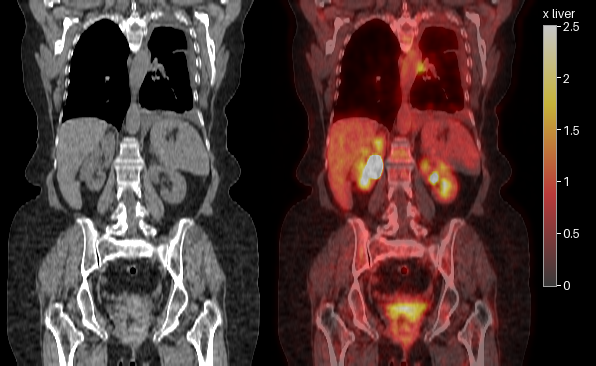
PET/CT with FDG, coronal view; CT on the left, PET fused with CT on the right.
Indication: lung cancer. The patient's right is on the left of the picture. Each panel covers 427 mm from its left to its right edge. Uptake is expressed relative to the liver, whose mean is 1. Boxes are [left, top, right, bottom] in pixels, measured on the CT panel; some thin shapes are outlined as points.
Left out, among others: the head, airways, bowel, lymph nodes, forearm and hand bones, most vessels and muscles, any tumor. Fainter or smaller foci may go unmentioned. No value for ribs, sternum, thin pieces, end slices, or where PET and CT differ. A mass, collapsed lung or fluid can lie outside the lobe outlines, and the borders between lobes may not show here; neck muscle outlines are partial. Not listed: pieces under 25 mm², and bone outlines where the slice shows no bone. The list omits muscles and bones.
The plane lies in the middle of the trunk.
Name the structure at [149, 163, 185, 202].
Left kidney, mean uptake 1.3 times the liver's.
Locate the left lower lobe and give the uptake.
At [140, 44, 192, 112]; mean uptake 0.3 times the liver's.
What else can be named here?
Right lower lobe: [62, 34, 129, 127]; mean uptake 0.2 times the liver's
Liver: [56, 116, 106, 209]; mean uptake on this slice 1.0 times the whole liver's mean
Spleen: [150, 119, 209, 174]; mean uptake 0.8 times the liver's
Right kidney: [80, 135, 114, 190]; mean uptake 1.8 times the liver's
Aorta: [126, 50, 149, 134]; mean uptake 0.9 times the liver's
Left upper lobe: [150, 25, 186, 58]; mean uptake 0.4 times the liver's
Right upper lobe: [79, 19, 121, 46]; mean uptake 0.2 times the liver's
On PET there is increased uptake at [159, 172, 166, 184] and [171, 181, 177, 193], in or next to the left kidney (highest among them: peak above 2.5 times the liver's mean, the top of the scale). On PET there is increased uptake at [89, 156, 111, 187] and [106, 141, 108, 146], in or next to the right kidney (brightest of these: peak above 2.5 times the liver's mean, the top of the scale).
A focus of increased uptake lies in the chest, left of the midline, next to the left lower lobe and the aorta, at [150, 66, 152, 71]; peak uptake 1.7 times the liver's mean.
Further areas of uptake in the abdomen or pelvis: [124, 307, 143, 312]; peak uptake 2.4 times the liver's mean.